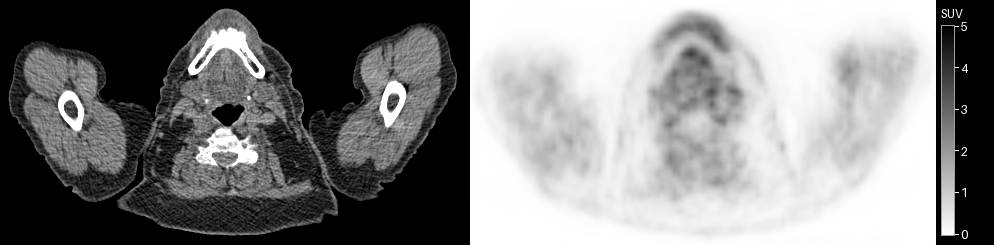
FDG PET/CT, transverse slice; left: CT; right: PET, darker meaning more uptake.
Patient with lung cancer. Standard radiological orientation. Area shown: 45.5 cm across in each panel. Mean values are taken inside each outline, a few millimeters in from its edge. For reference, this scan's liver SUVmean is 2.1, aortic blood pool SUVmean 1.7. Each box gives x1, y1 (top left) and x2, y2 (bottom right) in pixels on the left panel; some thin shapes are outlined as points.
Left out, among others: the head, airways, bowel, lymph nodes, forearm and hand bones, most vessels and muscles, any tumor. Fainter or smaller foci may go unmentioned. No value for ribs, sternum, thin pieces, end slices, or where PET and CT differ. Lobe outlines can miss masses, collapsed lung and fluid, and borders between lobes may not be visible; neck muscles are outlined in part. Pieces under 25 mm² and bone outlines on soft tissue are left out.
Level of the middle cervical spine.
On this slice:
Left deep back muscles (part): x1=237 y1=165 x2=261 y2=190; SUVmean about 1.6
Right deep back muscles (part): x1=192 y1=172 x2=214 y2=188; SUVmean about 1.2
Left humerus: x1=380 y1=79 x2=405 y2=125; SUVmean about 0.8
Right humerus: x1=58 y1=90 x2=83 y2=129; SUVmean about 1.0
Cervical vertebrae (parts of two levels): x1=195 y1=129 x2=256 y2=164 and x1=249 y1=151 x2=256 y2=157; SUVmean about 1.8
A focus of increased uptake lies at the level of the middle of the neck, over 4 cm in front of the spine, near the midline, at x1=213 y1=49 x2=238 y2=67; peak SUV 3.8 in this picture. A focus of increased uptake lies at the level of the middle of the neck, left of the midline, in front of the spine, at x1=236 y1=86 x2=246 y2=97; peak SUV 3.6 in this picture. There is a focus of increased uptake at the level of the middle of the neck, over 4 cm in front of the spine (peak SUV 3.4 in this picture), at x1=228 y1=24 x2=250 y2=45.